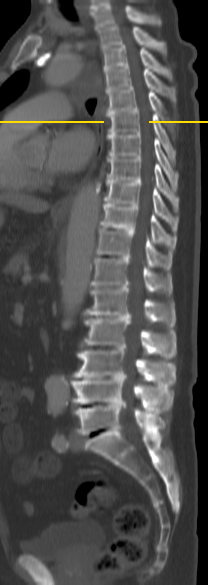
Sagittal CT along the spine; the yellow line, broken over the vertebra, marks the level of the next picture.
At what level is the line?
Level: T6.
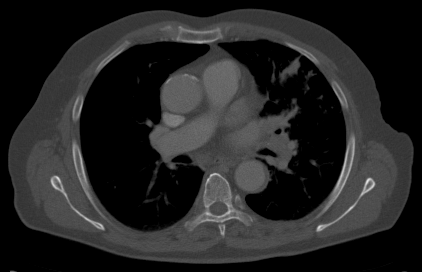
CT, axial slice, bone window.
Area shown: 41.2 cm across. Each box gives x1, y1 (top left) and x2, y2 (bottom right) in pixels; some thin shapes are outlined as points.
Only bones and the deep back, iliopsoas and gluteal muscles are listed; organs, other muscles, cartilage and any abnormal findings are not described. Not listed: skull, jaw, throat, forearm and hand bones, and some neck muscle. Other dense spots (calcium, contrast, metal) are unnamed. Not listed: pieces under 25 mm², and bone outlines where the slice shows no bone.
[{"structure": "part of T5", "location": "x1=218 y1=224 x2=225 y2=234"}, {"structure": "T6", "location": "outline 212,173 218,173 228,181 232,208 246,213 252,219 251,225 237,218 227,218 223,222 206,220 189,231 186,228 187,221 206,211 203,196 207,178"}, {"structure": "left rib 4", "location": "x1=287 y1=42 x2=317 y2=63"}, {"structure": "left rib 5", "location": "x1=332 y1=81 x2=348 y2=108"}, {"structure": "left rib 6", "location": "outline 352,136 354,154 345,183 334,202 316,217 329,202 340,178 and x1=236 y1=196 x2=244 y2=209"}, {"structure": "right rib 4", "location": "x1=95 y1=46 x2=125 y2=72"}, {"structure": "right rib 5", "location": "x1=73 y1=96 x2=81 y2=120"}, {"structure": "right rib 6", "location": "outline 73,141 80,152 81,165 92,202 105,217 96,211 76,174"}, {"structure": "sternum", "location": "x1=177 y1=27 x2=219 y2=43"}, {"structure": "left scapula", "location": "outline 369,177 373,179 374,186 341,218 317,231 316,228 320,224 333,221 354,203"}, {"structure": "right scapula", "location": "outline 54,175 61,180 70,203 86,217 101,223 103,229 96,227 70,206 64,195 52,186 51,177"}, {"structure": "left paraspinal muscles", "location": "x1=227 y1=223 x2=258 y2=242"}, {"structure": "right paraspinal muscles", "location": "x1=179 y1=224 x2=215 y2=243"}]